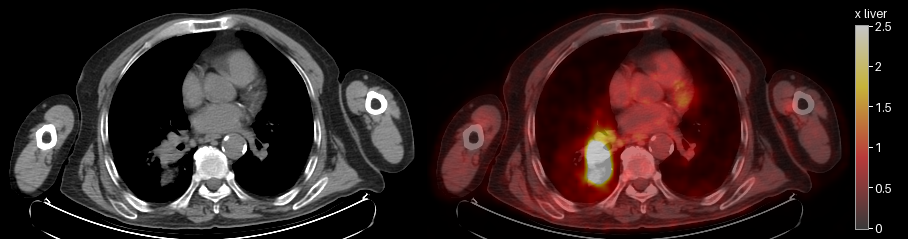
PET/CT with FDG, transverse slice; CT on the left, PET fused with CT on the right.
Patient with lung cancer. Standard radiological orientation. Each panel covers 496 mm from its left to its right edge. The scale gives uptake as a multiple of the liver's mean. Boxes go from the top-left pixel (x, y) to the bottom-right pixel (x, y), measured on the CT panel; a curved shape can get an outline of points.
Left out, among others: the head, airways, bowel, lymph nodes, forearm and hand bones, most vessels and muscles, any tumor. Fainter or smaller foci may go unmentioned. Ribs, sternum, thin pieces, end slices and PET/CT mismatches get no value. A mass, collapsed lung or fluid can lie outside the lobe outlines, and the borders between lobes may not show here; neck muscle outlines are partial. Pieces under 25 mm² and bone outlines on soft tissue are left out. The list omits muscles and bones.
The slice passes through the chest.
| Structure | Location | Uptake |
|---|---|---|
| left lower lobe | (233, 144) to (305, 196) | mean uptake 0.3 times the liver's |
| right lower lobe | (115, 140) to (174, 201) and (183, 150) to (193, 189) | mean uptake 0.5 times the liver's |
| right middle lobe | (109, 43) to (206, 153) | mean uptake 0.3 times the liver's |
| left upper lobe | (238, 31) to (313, 156) | mean uptake 0.2 times the liver's |
| right upper lobe | outline (202, 33) (213, 33) (213, 37) (208, 43) (199, 45) (162, 48) (138, 60) (165, 40) | - |
| left atrium | (194, 103) to (243, 133) | mean uptake 0.7 times the liver's |
| right atrium | (179, 67) to (202, 105) | mean uptake 0.7 times the liver's |
| right ventricle | (215, 51) to (255, 84) | mean uptake 0.7 times the liver's |
| aorta | (203, 74) to (233, 100) and (221, 134) to (246, 159) | mean uptake 0.7 times the liver's |
Increased uptake in the right lung field, in or next to the right lower lobe covers (157, 129) to (187, 186) (peak above 2.5 times the liver's mean, the top of the scale).